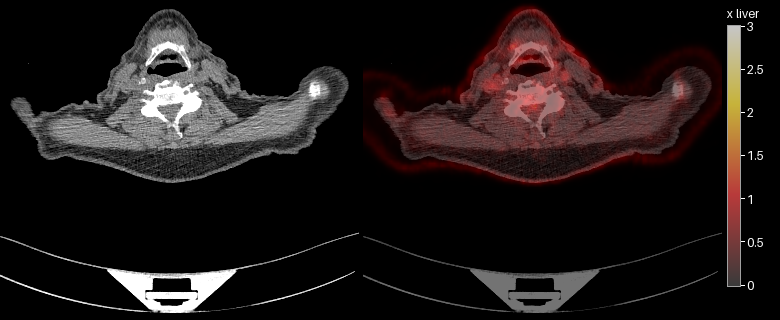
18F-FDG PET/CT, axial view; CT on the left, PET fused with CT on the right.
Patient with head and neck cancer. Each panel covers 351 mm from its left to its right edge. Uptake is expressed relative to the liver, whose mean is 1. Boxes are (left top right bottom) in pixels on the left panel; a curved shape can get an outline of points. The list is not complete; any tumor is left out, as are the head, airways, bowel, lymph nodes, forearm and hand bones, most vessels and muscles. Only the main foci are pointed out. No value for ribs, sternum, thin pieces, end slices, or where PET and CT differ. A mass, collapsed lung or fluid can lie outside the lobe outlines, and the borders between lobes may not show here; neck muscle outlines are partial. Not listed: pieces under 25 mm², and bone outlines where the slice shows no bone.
The slice passes through the middle of the neck.
Left deep back muscles (part) (184 117 206 140): mean uptake 0.3 times the liver's. Right deep back muscles (part) at (143 127 159 139). The left clavicle is at (309 84 319 97). Cervical vertebra, (141 84 200 119), mean uptake 0.7 times the liver's.